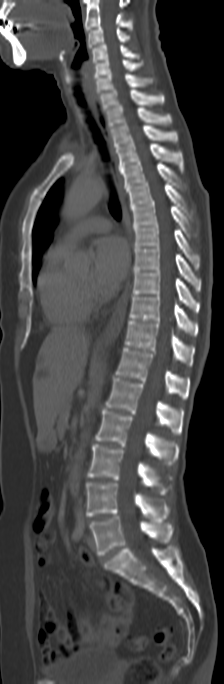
CT, curved sagittal reformat along the spine, bone window.
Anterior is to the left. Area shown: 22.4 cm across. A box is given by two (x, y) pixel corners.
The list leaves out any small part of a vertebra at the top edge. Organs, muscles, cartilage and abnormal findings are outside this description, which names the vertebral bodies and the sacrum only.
[{"structure": "C2", "location": "(85, 0)-(100, 29) (only partly shown)"}, {"structure": "C3", "location": "(88, 30)-(103, 44)"}, {"structure": "C4", "location": "(93, 48)-(107, 59)"}, {"structure": "C5", "location": "(96, 63)-(109, 74)"}, {"structure": "C6", "location": "(98, 78)-(110, 89)"}, {"structure": "C7", "location": "(101, 93)-(116, 106)"}, {"structure": "T1", "location": "(107, 108)-(122, 122)"}, {"structure": "T2", "location": "(112, 126)-(128, 143)"}, {"structure": "T3", "location": "(117, 145)-(136, 164)"}, {"structure": "T4", "location": "(123, 165)-(143, 185)"}, {"structure": "T5", "location": "(128, 186)-(151, 204)"}, {"structure": "T6", "location": "(134, 207)-(156, 224)"}, {"structure": "T7", "location": "(135, 228)-(158, 245)"}, {"structure": "T8", "location": "(135, 249)-(158, 269)"}, {"structure": "T9", "location": "(134, 273)-(159, 293)"}, {"structure": "T10", "location": "(130, 297)-(158, 318)"}, {"structure": "T11", "location": "(126, 323)-(156, 347)"}, {"structure": "T12", "location": "(118, 351)-(151, 377)"}, {"structure": "L1", "location": "(108, 381)-(140, 410)"}, {"structure": "L2", "location": "(98, 411)-(129, 442)"}, {"structure": "L3", "location": "(90, 445)-(122, 476)"}, {"structure": "L4", "location": "(87, 483)-(116, 512)"}, {"structure": "L5", "location": "(91, 517)-(123, 552)"}, {"structure": "sacrum and coccyx", "location": "(104, 546)-(201, 671)"}]